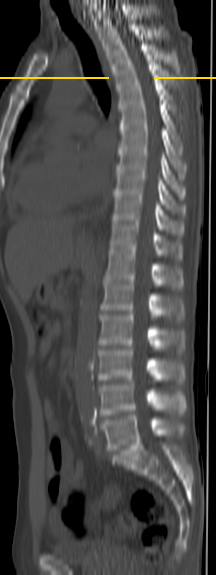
The yellow line on this side view shows where the following axial slice lies.
The line crosses the T4 vertebral body.
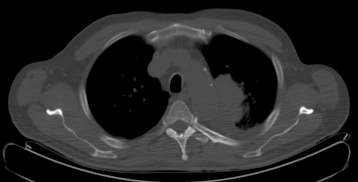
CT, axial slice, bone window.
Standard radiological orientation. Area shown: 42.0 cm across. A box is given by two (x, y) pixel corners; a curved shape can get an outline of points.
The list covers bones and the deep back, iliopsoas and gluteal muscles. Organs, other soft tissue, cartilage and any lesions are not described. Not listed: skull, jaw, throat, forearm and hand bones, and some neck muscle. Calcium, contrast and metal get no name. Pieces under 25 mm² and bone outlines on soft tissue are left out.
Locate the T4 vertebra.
At (166, 101)-(192, 123) and (166, 132)-(193, 156).
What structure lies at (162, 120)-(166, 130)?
Right 5th rib.
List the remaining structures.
Right deep back muscles: (150, 138)-(179, 158)
Left scapula: outline (301, 106) (311, 108) (312, 112) (301, 114) (297, 122) (287, 131) (272, 137) (261, 148) (259, 154) (244, 155) (248, 151) (256, 150) (272, 136) (291, 126) (297, 119)
Left 4th rib: (262, 108)-(278, 133)
Sternum: (155, 23)-(200, 40)
Left 5th rib: outline (194, 118) (201, 126) (238, 143) (230, 145) (213, 141) (194, 126)
Left deep back muscles: (187, 139)-(212, 156)
Left 2nd rib: (223, 30)-(245, 40)
Right 4th rib: (102, 136)-(124, 147)
Right scapula: outline (56, 108) (61, 109) (65, 124) (79, 138) (88, 141) (100, 150) (112, 150) (116, 155) (93, 155) (93, 149) (85, 141) (78, 138) (69, 130) (64, 125) (62, 118) (59, 115) (50, 115) (46, 112) (47, 109)
Part of T5: (196, 134)-(207, 142) and (184, 127)-(194, 133) and (167, 128)-(175, 133)
Right 2nd rib: (104, 31)-(130, 48)
Left 3rd rib: (272, 57)-(282, 85)
Right 3rd rib: (80, 90)-(89, 118)